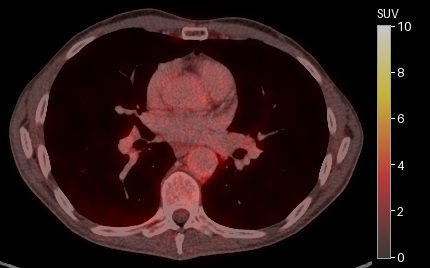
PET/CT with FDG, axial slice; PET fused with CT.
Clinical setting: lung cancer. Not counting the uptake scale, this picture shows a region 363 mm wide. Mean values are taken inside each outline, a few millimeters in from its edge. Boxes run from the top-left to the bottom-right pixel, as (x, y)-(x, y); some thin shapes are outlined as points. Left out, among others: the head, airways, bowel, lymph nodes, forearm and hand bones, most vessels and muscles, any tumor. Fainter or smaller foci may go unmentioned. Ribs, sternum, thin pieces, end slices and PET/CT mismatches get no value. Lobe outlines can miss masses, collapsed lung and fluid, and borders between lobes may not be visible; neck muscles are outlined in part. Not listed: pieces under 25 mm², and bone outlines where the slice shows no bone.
Thoracic level.
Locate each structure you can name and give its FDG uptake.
Anatomy and uptake:
Lower lobe of the left lung: (203, 148)-(325, 228); mean SUV 0.7
Lower lobe of the right lung: (46, 128)-(174, 225); mean SUV 0.8
Middle lobe of the right lung: (44, 43)-(159, 133); mean SUV 0.6
Upper lobe of the left lung: (196, 40)-(328, 151); mean SUV 0.5
Upper lobe of the right lung: (92, 29)-(197, 62); mean SUV 0.4
Left atrium: (164, 116)-(211, 139); mean SUV 1.7
Right atrium: (144, 63)-(171, 102); mean SUV 1.8
Aorta: (163, 76)-(203, 108) and (187, 146)-(217, 176); mean SUV 2.2
Right ventricular outflow tract where it becomes the main pulmonary artery: (198, 59)-(234, 99); mean SUV 1.9
Pulmonary artery: (249, 148)-(260, 159)
Left paraspinal muscles: (184, 233)-(225, 252); mean SUV 1.0
Right paraspinal muscles: (140, 233)-(174, 252); mean SUV 1.1
Left scapula: (337, 138)-(349, 161)
Right scapula: (20, 128)-(32, 157)
Sternum: (182, 27)-(207, 39)
Vertebrae (parts of two levels): (144, 172)-(209, 236) and (176, 233)-(183, 250); mean SUV 2.3
Right ribs: (67, 39)-(92, 59) and (36, 96)-(48, 122) and (38, 146)-(49, 178) and (55, 189)-(75, 219) and outline (160, 209) (163, 212) (162, 218) (156, 223) (150, 222) (143, 232) (103, 235) (93, 230) (98, 226) (128, 228) (143, 223) (145, 225)
Left ribs: (298, 59)-(320, 82) and (327, 109)-(336, 133) and (318, 156)-(331, 185) and (281, 199)-(309, 228) and outline (200, 207) (211, 221) (220, 226) (248, 229) (262, 235) (243, 238) (217, 233) (199, 220) (197, 212)